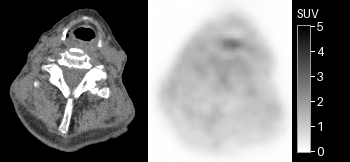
[18F]FDG PET/CT, axial slice; CT on the left, PET in inverted gray scale on the right.
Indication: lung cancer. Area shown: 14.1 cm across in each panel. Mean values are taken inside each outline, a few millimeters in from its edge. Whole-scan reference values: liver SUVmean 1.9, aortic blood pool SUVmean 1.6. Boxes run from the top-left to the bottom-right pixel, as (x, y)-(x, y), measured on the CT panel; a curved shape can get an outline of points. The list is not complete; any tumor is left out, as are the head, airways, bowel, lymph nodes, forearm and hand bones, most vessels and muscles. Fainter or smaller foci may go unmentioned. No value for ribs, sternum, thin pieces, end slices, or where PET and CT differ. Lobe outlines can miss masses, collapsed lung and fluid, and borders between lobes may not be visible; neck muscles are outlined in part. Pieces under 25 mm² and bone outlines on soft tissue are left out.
Lower neck and top of the chest.
On this slice:
- Left deep back muscles: (73, 106)-(97, 134); SUVmean 1.0
- Right deep back muscles: (36, 91)-(58, 127); SUVmean 1.1
- Vertebrae (parts of four levels): (70, 49)-(81, 51) and (58, 52)-(91, 68) and (42, 65)-(68, 96) and (75, 68)-(106, 96) and (96, 88)-(108, 97) and (59, 100)-(72, 133)
A focus of increased uptake lies in the lower neck, near the midline, at (80, 42)-(89, 46); peak SUV 2.9 in this picture.